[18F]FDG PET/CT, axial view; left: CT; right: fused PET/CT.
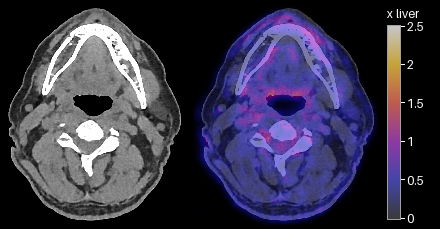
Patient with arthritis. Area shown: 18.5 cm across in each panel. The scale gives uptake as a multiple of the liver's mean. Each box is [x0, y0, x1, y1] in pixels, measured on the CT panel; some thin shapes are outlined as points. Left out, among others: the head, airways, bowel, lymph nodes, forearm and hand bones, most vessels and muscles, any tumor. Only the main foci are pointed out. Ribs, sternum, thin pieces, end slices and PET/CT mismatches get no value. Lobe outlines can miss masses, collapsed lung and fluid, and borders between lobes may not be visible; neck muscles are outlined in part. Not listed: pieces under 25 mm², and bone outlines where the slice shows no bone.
Level of the middle cervical spine.
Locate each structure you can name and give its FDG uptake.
Cervical vertebrae (parts of two levels) at [78, 121, 102, 140] and [58, 133, 71, 144] and [106, 136, 117, 143] and [95, 144, 117, 154] and [87, 168, 93, 175].